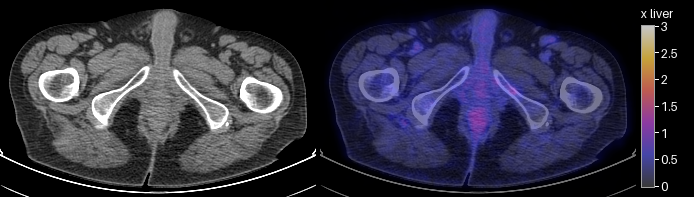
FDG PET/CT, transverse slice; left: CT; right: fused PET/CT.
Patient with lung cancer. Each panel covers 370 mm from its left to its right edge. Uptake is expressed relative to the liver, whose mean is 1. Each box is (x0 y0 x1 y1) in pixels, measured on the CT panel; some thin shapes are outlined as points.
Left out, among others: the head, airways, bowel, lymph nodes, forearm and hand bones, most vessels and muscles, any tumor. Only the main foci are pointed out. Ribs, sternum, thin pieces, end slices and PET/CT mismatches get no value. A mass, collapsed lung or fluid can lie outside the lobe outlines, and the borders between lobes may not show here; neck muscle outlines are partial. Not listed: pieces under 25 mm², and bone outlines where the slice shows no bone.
Pelvis.
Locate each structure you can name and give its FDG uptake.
Anatomy and uptake:
Left gluteus maximus: (181 123 272 171); about 0.3 x liver
Right gluteus maximus: (47 113 127 166); about 0.3 x liver
Left iliopsoas muscle: (240 74 245 79)
Right iliopsoas muscle: (71 59 82 70)
Left ischiopubic ramus and ischium: outline 174,70 201,95 227,109 227,124 211,129 203,109 175,81 172,75; about 0.4 x liver
Right ischiopubic ramus and ischium: outline 144,67 148,67 145,79 115,103 106,125 98,128 98,120 92,111 93,99 99,94 121,88; about 0.5 x liver
Left femur: (240 77 282 113); about 0.3 x liver
Right femur: (38 68 79 102); about 0.5 x liver